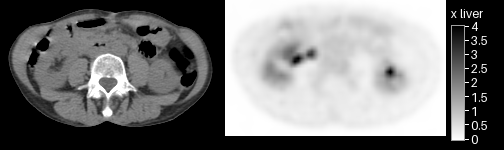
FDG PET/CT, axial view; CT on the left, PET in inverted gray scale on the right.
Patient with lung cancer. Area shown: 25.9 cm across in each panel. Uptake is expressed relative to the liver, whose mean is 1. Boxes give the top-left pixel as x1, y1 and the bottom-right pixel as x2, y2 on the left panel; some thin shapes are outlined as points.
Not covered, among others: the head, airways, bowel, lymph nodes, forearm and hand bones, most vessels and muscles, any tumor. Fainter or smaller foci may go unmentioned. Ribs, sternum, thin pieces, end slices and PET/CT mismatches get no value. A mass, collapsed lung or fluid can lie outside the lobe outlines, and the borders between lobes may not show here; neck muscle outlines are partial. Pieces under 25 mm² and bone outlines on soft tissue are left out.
Abdomen.
[{"structure": "left kidney", "location": "x1=148 y1=58 x2=179 y2=92", "uptake": "mean uptake 1.5 times the liver's"}, {"structure": "right kidney", "location": "x1=34 y1=43 x2=65 y2=87", "uptake": "mean uptake 1.5 times the liver's"}, {"structure": "inferior vena cava", "location": "x1=89 y1=49 x2=98 y2=55"}, {"structure": "left deep back muscles", "location": "x1=113 y1=96 x2=156 y2=123", "uptake": "mean uptake 0.3 times the liver's"}, {"structure": "right deep back muscles", "location": "x1=56 y1=96 x2=101 y2=124", "uptake": "mean uptake 0.3 times the liver's"}, {"structure": "left psoas", "location": "x1=128 y1=55 x2=147 y2=85", "uptake": "mean uptake 0.3 times the liver's"}, {"structure": "right psoas", "location": "x1=68 y1=59 x2=87 y2=84", "uptake": "mean uptake 0.3 times the liver's"}, {"structure": "vertebrae (parts of two levels)", "location": "x1=78 y1=54 x2=135 y2=98 and x1=94 y1=92 x2=100 y2=97 and x1=103 y1=108 x2=111 y2=116", "uptake": "mean uptake 0.8 times the liver's"}]
Increased uptake in or close to the left kidney lies at x1=160 y1=66 x2=170 y2=78; peak above 4 times the liver's mean, the top of the scale. Increased uptake in or close to the right kidney lies at x1=59 y1=47 x2=79 y2=64; peak above 4 times the liver's mean, the top of the scale.
There is increased uptake outside the named organs at x1=81 y1=49 x2=89 y2=57 (peak uptake 3.2 times the liver's mean).